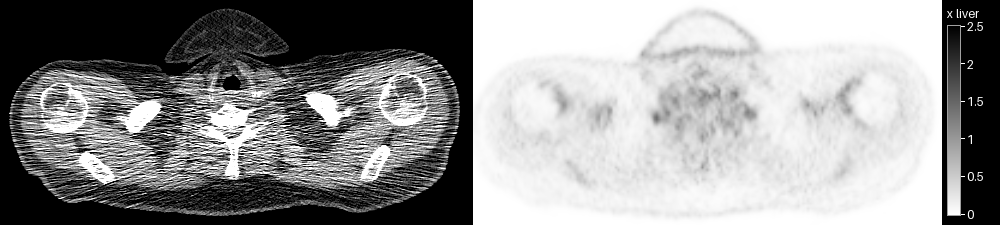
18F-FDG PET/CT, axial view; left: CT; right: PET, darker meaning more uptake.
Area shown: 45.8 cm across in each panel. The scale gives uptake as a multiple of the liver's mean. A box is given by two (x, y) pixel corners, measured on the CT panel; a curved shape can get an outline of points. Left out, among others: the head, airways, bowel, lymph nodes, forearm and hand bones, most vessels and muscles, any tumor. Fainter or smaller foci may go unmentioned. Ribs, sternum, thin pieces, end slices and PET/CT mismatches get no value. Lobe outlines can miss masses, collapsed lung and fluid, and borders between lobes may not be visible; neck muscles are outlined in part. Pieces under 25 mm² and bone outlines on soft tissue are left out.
Lower neck.
On this slice:
- Left paraspinal muscles (part): (241, 141)-(273, 172); about 0.3 x liver
- Right paraspinal muscles (part): (194, 144)-(225, 172); about 0.4 x liver
- Left clavicle: (306, 92)-(352, 124); about 0.2 x liver
- Right clavicle: (118, 100)-(160, 131); about 0.3 x liver
- Left humerus: (378, 72)-(426, 125); about 0.1 x liver
- Right humerus: (40, 83)-(88, 132); about 0.1 x liver
- Left scapula: (360, 146)-(390, 180) and (361, 113)-(386, 128) and (348, 106)-(359, 118); about 0.4 x liver
- Right scapula: (77, 152)-(114, 182) and (83, 111)-(119, 134); about 0.3 x liver
- Cervical vertebrae (parts of two levels): (212, 104)-(245, 124) and (236, 118)-(245, 124) and outline (255, 122) (263, 127) (240, 143) (236, 158) (237, 175) (228, 174) (229, 146) (218, 138) (205, 136) (203, 127) (214, 127) (227, 139) (234, 139) (247, 125); about 0.5 x liver